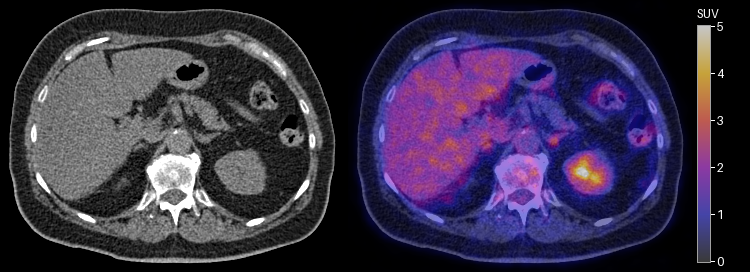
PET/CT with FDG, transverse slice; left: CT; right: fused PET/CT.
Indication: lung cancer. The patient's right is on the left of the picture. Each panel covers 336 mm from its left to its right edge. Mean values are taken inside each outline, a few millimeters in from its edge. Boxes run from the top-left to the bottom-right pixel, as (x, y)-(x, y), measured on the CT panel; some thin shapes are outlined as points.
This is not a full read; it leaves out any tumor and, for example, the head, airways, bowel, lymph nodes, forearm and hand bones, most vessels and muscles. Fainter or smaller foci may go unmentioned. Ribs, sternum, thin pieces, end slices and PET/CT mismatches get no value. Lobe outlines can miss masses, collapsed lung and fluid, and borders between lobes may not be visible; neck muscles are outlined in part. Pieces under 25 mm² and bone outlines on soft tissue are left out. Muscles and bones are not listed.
Abdomen.
Left adrenal gland at (198, 133)-(219, 143). Right adrenal gland: (134, 144)-(146, 150). Left kidney (214, 150)-(265, 193): SUVmean 2.8. Right kidney at (117, 177)-(126, 187). The liver is at (37, 48)-(191, 200), SUVmean 2.1. The pancreas is at outline (181, 93) (194, 94) (210, 102) (230, 129) (211, 129) (183, 101) (167, 101), SUVmean 1.1. The stomach is at (166, 59)-(208, 89), SUVmean 0.9. The aorta is at (166, 130)-(191, 153), SUVmean 1.4. Inferior vena cava at (141, 130)-(162, 141). Portal and splenic vein at (129, 116)-(143, 127) and (184, 105)-(193, 115).
Increased uptake in or close to the left kidney lies at (227, 165)-(249, 179); peak above SUV 5, the top of the scale.